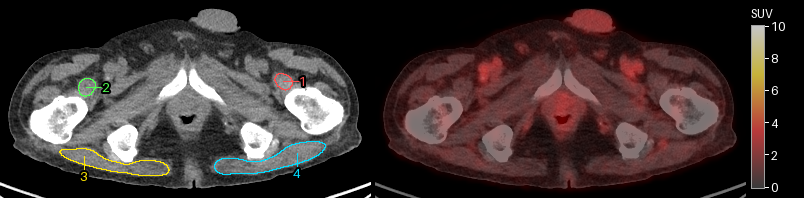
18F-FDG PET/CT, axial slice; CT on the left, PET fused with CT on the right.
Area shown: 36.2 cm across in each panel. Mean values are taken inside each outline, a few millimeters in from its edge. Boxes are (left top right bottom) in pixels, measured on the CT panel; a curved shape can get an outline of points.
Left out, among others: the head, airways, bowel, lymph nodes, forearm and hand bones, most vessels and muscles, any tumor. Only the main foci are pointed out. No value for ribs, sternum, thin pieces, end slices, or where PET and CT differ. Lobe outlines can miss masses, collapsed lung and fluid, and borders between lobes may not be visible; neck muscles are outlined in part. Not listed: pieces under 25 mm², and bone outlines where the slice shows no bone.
Pelvic level.
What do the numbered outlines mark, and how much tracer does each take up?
1: left iliopsoas
2: right iliopsoas, SUVmean about 1.1
3: right gluteus maximus, SUVmean about 1.1
4: left gluteus maximus, SUVmean about 1.1
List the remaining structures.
Left ischium: (241 123 271 158); SUVmean about 0.7
Left pubic bone: outline 192,67 201,80 218,95 223,106 208,100 191,86 189,73; SUVmean about 1.1
Right ischium: (108 125 136 161); SUVmean about 0.8
Right pubic bone: (158 68 186 100)
Left femur: (284 87 342 134); SUVmean about 0.6
Right femur: (30 96 87 143); SUVmean about 0.8